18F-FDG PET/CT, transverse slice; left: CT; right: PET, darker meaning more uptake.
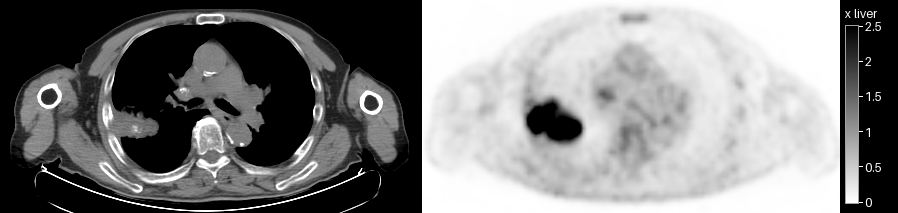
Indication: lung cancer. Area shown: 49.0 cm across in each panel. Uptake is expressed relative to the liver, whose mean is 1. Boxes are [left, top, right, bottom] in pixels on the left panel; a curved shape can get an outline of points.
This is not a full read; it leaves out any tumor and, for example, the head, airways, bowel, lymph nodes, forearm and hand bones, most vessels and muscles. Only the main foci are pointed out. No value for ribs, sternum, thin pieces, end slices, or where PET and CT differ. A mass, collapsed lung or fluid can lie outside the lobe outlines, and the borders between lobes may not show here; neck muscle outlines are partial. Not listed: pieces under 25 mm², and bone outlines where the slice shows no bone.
Thoracic level.
| Structure | Location | Uptake |
|---|---|---|
| left lower lobe | [237, 127, 300, 165] | mean uptake 0.3 times the liver's |
| right lower lobe | [133, 109, 207, 172] | mean uptake 0.4 times the liver's |
| left upper lobe | [214, 23, 314, 142] | mean uptake 0.2 times the liver's |
| right upper lobe | [112, 24, 214, 128] and [121, 140, 149, 158] | mean uptake 0.3 times the liver's |
| aorta | [194, 43, 225, 72] and [226, 122, 251, 145] | mean uptake 0.7 times the liver's |
| pulmonary artery | outline 231,65 238,68 242,85 259,116 256,123 249,122 224,91 208,94 198,92 202,84 | mean uptake 0.7 times the liver's |
| left deep back muscles | [219, 166, 246, 185] | mean uptake 0.4 times the liver's |
| right deep back muscles | [182, 169, 210, 187] | mean uptake 0.6 times the liver's |
| left humerus | [360, 91, 384, 114] | mean uptake 0.2 times the liver's |
| right humerus | [37, 83, 60, 108] | mean uptake 0.2 times the liver's |
| left scapula | outline 312,161 316,162 316,166 303,178 281,189 276,186 301,171 | - |
| right scapula | outline 101,162 107,163 123,179 139,185 141,187 140,191 135,191 112,178 102,169 100,166 | - |
| sternum | [197, 14, 224, 23] | - |
| vertebra | [196, 118, 223, 154] and [196, 158, 228, 176] | mean uptake 1.1 times the liver's |
| right ribs | [124, 25, 156, 50] and [105, 70, 114, 92] and [103, 106, 111, 125] and [109, 137, 123, 162] and outline 192,161 184,175 167,181 149,182 136,174 136,170 153,175 165,174 | - |
| left ribs | [278, 31, 301, 53] and [311, 75, 320, 90] and [313, 105, 321, 120] and [295, 137, 312, 159] and [241, 165, 268, 174] | - |
Increased uptake in the right lung field, in or next to the right upper lobe covers [104, 98, 160, 143] (peak above 2.5 times the liver's mean, the top of the scale). A focus of increased uptake lies in the chest, right of the midline, at [178, 91, 189, 99]; peak uptake 1.6 times the liver's mean.